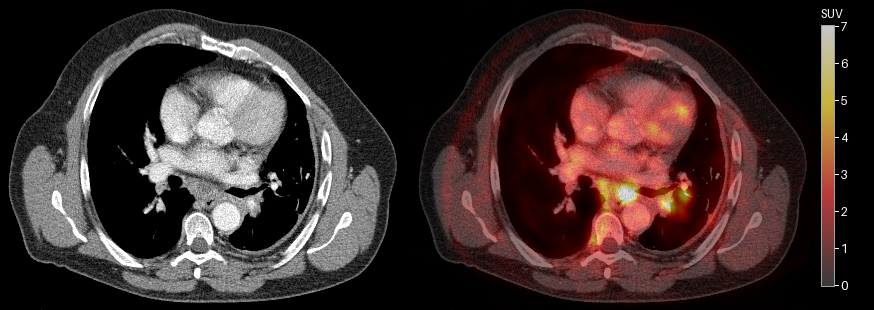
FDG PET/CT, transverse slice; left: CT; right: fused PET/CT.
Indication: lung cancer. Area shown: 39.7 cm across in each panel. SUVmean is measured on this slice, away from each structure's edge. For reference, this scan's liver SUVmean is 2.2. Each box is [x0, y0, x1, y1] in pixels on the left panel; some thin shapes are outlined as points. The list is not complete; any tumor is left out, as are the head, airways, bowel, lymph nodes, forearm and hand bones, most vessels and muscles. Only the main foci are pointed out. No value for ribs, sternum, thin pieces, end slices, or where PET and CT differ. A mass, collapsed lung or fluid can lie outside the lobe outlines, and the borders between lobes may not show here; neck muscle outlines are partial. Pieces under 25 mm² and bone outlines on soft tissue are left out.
The slice passes through the chest.
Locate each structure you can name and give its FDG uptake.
Outlined structures:
Lower lobe of the left lung: [229, 216, 295, 249]
Lower lobe of the right lung: [95, 180, 186, 258]; mean SUV 0.6, well below the liver
Middle lobe of the right lung: [88, 45, 214, 199]; mean SUV 0.5, well below the liver
Upper lobe of the left lung: [260, 77, 314, 218]; mean SUV 0.7, well below the liver
Heart muscle: [228, 88, 285, 152]; mean SUV 1.9, similar to the liver
Left atrium: [188, 146, 233, 175]; mean SUV 2.0, similar to the liver
Right atrium: [157, 88, 197, 141]; mean SUV 2.4, similar to the liver
Left ventricle: [246, 100, 273, 138] and [229, 123, 236, 138]; mean SUV 2.4, similar to the liver
Right ventricle: [191, 71, 259, 113]; mean SUV 1.2, below the liver
Aorta: [195, 114, 227, 144] and [212, 202, 239, 230]; mean SUV 2.6, above the liver
Pulmonary artery: [154, 163, 170, 179]
Left paraspinal muscles: [203, 262, 239, 281]; mean SUV 0.8
Right paraspinal muscles: [158, 262, 193, 281]; mean SUV 1.1
Left scapula: [308, 212, 351, 252]
Right scapula: [52, 191, 85, 240]
Sternum: [199, 35, 235, 56]
Vertebrae (parts of two levels): [185, 213, 213, 244] and [171, 250, 227, 266] and [194, 267, 199, 276]; mean SUV 2.8
Right ribs: [83, 82, 99, 121] and [81, 160, 90, 196] and outline 101,236 124,251 135,262 140,263 142,267 129,266 115,258
Left ribs: [280, 72, 310, 105] and [322, 134, 330, 164] and [319, 174, 330, 204] and outline 312,219 316,221 304,244 284,264 272,267 282,261 286,250
Focal uptake in the chest, near the midline, next to the aorta and the spine, at [185, 177, 229, 213]: peak above the display maximum of SUV 7. A focus of increased uptake lies in the chest, left of the midline, next to the upper lobe of the left lung, at [245, 184, 281, 214]; SUV up to 6.9 here. There is a focus of increased uptake in the chest, near the midline, next to the spine and the lower lobe of the right lung (SUV up to 4.8 here), at [179, 232, 187, 247]. A focus of increased uptake lies in the chest, right of the midline, next to the pulmonary artery, at [158, 153, 173, 160]; SUV up to 3.5 here. Uptake next to a vertebra can come from degenerative change or muscle, though infection, inflammation or a tumor can look alike.